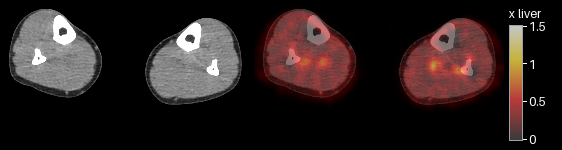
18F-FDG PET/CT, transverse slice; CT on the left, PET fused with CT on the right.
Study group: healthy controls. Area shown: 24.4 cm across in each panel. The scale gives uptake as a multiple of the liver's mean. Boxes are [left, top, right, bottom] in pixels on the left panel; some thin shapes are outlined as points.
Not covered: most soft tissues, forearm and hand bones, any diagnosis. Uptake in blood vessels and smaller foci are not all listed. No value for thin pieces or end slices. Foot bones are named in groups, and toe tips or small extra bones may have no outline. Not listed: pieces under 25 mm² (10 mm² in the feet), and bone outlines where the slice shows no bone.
Lower legs.
The left fibula is at [207, 59, 218, 75]. Right fibula at [32, 49, 45, 64]. Left tibia [177, 23, 201, 51]: mean uptake 0.1 times the liver's. Right tibia, [53, 15, 75, 44], mean uptake 0.2 times the liver's.